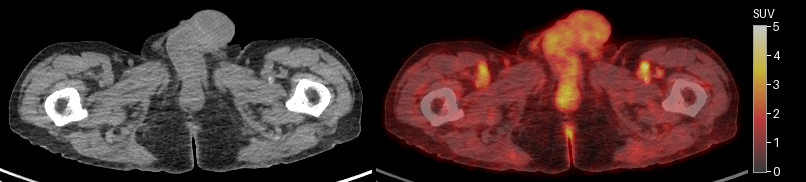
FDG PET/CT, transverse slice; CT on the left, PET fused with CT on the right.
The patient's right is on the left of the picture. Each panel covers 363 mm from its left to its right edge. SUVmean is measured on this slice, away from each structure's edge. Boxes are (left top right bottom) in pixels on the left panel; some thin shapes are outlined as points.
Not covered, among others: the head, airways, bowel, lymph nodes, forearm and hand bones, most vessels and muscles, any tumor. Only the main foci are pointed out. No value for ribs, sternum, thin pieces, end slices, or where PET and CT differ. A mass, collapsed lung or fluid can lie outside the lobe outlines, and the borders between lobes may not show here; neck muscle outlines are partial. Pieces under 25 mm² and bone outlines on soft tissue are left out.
Upper thighs.
Left gluteus maximus, (241 125 323 159), SUVmean about 1.2. Right gluteus maximus, (66 132 151 162), SUVmean about 1.1. Left femur (287 79 330 115): SUVmean about 0.9. Right femur (45 87 87 125): SUVmean about 0.8.